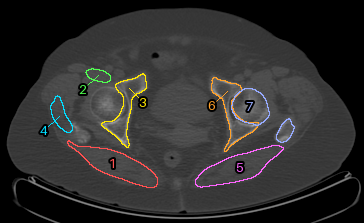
CT, axial slice, bone window.
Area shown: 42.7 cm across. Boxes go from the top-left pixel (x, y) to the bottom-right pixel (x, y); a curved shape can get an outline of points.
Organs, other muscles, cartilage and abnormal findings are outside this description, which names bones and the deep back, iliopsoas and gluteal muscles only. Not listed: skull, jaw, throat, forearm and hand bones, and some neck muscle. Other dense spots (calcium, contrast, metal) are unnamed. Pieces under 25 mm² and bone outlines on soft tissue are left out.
Pelvic level.
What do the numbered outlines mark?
1: right gluteus maximus
2: right iliopsoas
3: right hip bone around the acetabulum
4: right gluteus medius
5: left gluteus maximus
6: left hip bone around the acetabulum
7: left femur
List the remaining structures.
Right femur: (90, 86) to (125, 123) and (72, 123) to (86, 142)
Right gluteus minimus: (70, 93) to (76, 113)
Left iliopsoas: (248, 71) to (273, 87)